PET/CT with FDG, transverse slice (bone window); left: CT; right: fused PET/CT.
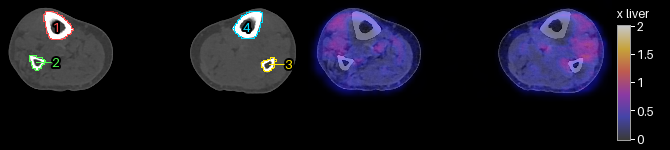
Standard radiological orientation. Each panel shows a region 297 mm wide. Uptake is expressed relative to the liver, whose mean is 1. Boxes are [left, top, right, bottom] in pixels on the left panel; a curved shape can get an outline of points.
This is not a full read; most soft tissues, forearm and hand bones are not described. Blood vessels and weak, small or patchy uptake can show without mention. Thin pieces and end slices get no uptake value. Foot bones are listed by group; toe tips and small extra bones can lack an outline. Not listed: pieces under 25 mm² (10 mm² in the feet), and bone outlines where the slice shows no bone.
Lower legs.
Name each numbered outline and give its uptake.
1: right tibia, mean uptake 0.2 times the liver's
2: right fibula
3: left fibula
4: left tibia, mean uptake 0.2 times the liver's